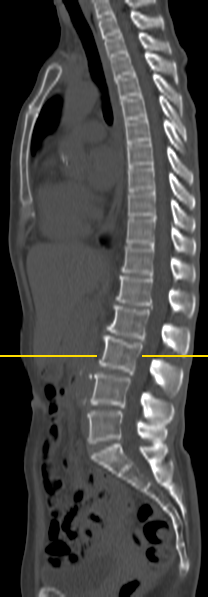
The yellow line on this side view shows where the following axial slice lies.
The line runs through the body of L3.
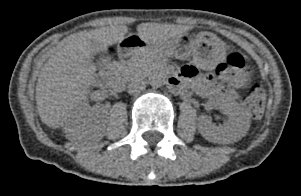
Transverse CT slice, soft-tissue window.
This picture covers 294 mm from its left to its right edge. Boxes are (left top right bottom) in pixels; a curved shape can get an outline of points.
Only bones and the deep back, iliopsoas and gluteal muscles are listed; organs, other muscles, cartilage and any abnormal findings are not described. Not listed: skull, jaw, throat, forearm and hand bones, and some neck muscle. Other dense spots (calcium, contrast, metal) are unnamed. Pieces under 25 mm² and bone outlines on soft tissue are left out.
| Structure | Location |
|---|---|
| part of L2 | (158 148 166 155) and (139 147 146 154) |
| L3 | (108 93 184 158) |
| left paraspinal muscles | (159 150 223 178) |
| right paraspinal muscles | (81 148 147 180) |
| left psoas muscle | (178 102 195 138) |
| right psoas muscle | (107 102 126 137) |